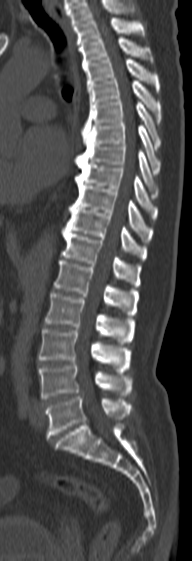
Sagittal CT following the curve of the spine, bone window.
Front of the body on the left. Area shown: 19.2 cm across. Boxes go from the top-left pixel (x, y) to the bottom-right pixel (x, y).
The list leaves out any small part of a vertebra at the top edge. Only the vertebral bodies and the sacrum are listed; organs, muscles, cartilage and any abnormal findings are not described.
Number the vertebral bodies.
Vertebral bodies, top to bottom:
T1: (68, 4) to (90, 23)
T2: (77, 22) to (98, 42)
T3: (81, 41) to (104, 62)
T4: (86, 61) to (112, 80)
T5: (89, 81) to (118, 101)
T6: (91, 102) to (123, 122)
T7: (83, 126) to (124, 144)
T8: (86, 147) to (124, 164)
T9: (80, 165) to (121, 188)
T10: (77, 186) to (115, 211)
T11: (68, 207) to (107, 235)
T12: (64, 234) to (100, 261)
L1: (56, 262) to (91, 292)
L2: (46, 294) to (82, 323)
L3: (39, 330) to (74, 359)
L4: (41, 366) to (77, 397)
L5: (48, 399) to (84, 433)
Sacrum and coccyx: (55, 423) to (155, 551)